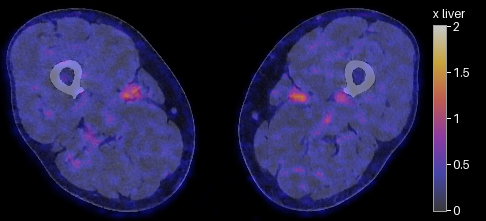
[18F]FDG PET/CT, axial slice; PET fused with CT.
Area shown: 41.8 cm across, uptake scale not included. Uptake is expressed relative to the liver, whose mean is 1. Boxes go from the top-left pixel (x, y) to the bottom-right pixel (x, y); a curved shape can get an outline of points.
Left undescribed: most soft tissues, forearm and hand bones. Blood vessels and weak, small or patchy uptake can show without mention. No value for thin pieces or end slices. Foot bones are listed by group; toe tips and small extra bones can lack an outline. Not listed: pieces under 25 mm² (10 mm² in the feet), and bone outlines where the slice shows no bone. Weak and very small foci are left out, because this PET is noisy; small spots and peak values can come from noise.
The slice passes through the thighs.
Outlined structures:
- Left femur: (346, 59) to (375, 97); mean uptake 0.2 times the liver's
- Right femur: (49, 59) to (82, 97); mean uptake 0.3 times the liver's